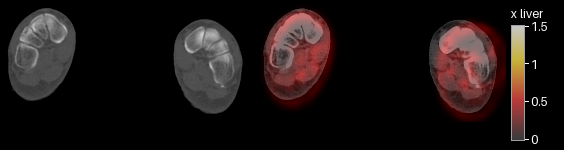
[18F]FDG PET/CT, axial view (bone window); left: CT; right: fused PET/CT.
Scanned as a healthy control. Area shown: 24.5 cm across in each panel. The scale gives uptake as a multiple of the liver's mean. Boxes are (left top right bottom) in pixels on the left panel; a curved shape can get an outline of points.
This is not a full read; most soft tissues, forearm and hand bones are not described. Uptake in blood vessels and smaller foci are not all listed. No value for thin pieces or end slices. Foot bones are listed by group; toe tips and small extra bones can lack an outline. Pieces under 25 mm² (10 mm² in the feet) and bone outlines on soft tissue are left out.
Ankle or foot level.
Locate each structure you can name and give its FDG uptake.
The left tarsal bones are at (184 26 233 84), mean uptake 0.2 times the liver's. The right tarsal bones are at (15 13 67 69), mean uptake 0.1 times the liver's.